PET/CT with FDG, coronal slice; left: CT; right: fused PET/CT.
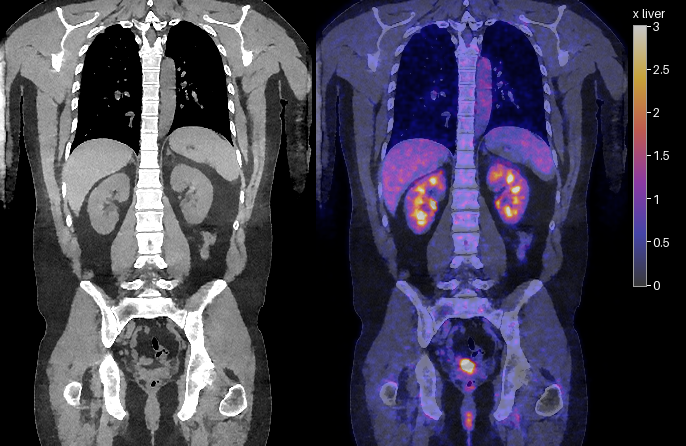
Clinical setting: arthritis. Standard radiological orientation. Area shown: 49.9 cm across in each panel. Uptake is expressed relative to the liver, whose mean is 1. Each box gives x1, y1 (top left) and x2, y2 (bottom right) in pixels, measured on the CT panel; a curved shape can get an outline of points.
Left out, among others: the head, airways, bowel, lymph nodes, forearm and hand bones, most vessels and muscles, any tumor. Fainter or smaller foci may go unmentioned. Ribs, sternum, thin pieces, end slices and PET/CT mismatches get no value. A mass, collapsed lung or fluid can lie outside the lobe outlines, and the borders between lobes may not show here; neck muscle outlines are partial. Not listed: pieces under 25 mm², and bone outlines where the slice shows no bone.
The plane lies in the back part of the trunk.
| Structure | Location | Uptake |
|---|---|---|
| left adrenal gland | x1=166 y1=149 x2=169 y2=153 | - |
| right adrenal gland | x1=130 y1=157 x2=134 y2=163 | - |
| left kidney | x1=170 y1=164 x2=212 y2=223 | mean uptake 1.7 times the liver's |
| right kidney | x1=87 y1=172 x2=128 y2=233 | mean uptake 1.7 times the liver's |
| liver | x1=65 y1=137 x2=131 y2=213 | here 1.0 times the whole liver's mean |
| left lower lobe | x1=166 y1=36 x2=231 y2=141 | mean uptake 0.3 times the liver's |
| right lower lobe | x1=70 y1=57 x2=140 y2=153 | mean uptake 0.4 times the liver's |
| left upper lobe | x1=168 y1=20 x2=223 y2=74 | mean uptake 0.3 times the liver's |
| right upper lobe | x1=80 y1=22 x2=139 y2=89 | mean uptake 0.3 times the liver's |
| spleen | x1=169 y1=125 x2=238 y2=179 | mean uptake 0.8 times the liver's |
| aorta | x1=158 y1=56 x2=174 y2=134 | mean uptake 0.8 times the liver's |
| left deep back muscles | x1=153 y1=0 x2=171 y2=16 | mean uptake 0.4 times the liver's |
| right deep back muscles | x1=129 y1=0 x2=146 y2=19 | mean uptake 0.3 times the liver's |
| left gluteus maximus | x1=212 y1=424 x2=242 y2=445 | mean uptake 0.2 times the liver's |
| right gluteus maximus | x1=57 y1=404 x2=91 y2=445 and x1=51 y1=344 x2=67 y2=386 | mean uptake 0.2 times the liver's |
| left gluteus medius | x1=206 y1=290 x2=251 y2=380 | mean uptake 0.3 times the liver's |
| right gluteus medius | x1=61 y1=287 x2=95 y2=379 | mean uptake 0.3 times the liver's |
| left gluteus minimus | outline 207,342 213,347 215,354 221,362 225,371 225,376 221,376 218,373 218,367 214,363 210,354 | - |
| left psoas | x1=163 y1=199 x2=189 y2=275 | mean uptake 0.2 times the liver's |
| left iliopsoas | x1=188 y1=292 x2=201 y2=308 | - |
| right psoas | x1=112 y1=201 x2=134 y2=279 | mean uptake 0.2 times the liver's |
| left ilium, acetabulum and ischium | outline 216,279 225,281 225,285 220,293 201,312 203,344 213,366 207,375 206,384 198,391 195,410 187,419 182,420 179,418 178,412 182,408 185,396 186,374 191,354 191,344 183,324 188,312 195,311 200,306 | mean uptake 0.4 times the liver's |
| right hip bone | x1=98 y1=352 x2=125 y2=419 | mean uptake 0.4 times the liver's |
| right ilium | outline 81,280 90,281 90,284 99,292 104,303 111,309 118,333 108,348 105,348 101,338 102,315 100,307 95,303 93,297 79,284 | mean uptake 0.5 times the liver's |
| sacrum | x1=112 y1=296 x2=184 y2=329 | mean uptake 0.6 times the liver's |
| left femur | x1=220 y1=384 x2=246 y2=415 and x1=204 y1=370 x2=213 y2=384 | mean uptake 0.1 times the liver's |
| right femur | x1=63 y1=382 x2=80 y2=405 | mean uptake 0.2 times the liver's |
| left scapula | outline 246,4 249,6 240,22 239,29 242,34 243,48 251,50 251,60 247,65 243,63 241,37 238,31 232,25 223,21 210,21 204,18 204,15 207,15 211,19 237,22 243,14 243,6 | mean uptake 0.4 times the liver's |
| right scapula | outline 57,6 61,7 62,18 70,24 92,19 96,12 92,20 74,26 65,35 62,41 62,48 64,49 62,50 59,70 53,68 51,56 61,50 61,42 66,27 58,15 | mean uptake 0.5 times the liver's |
| vertebrae (parts of 17 levels) | x1=147 y1=0 x2=151 y2=4 and x1=145 y1=10 x2=158 y2=19 and x1=132 y1=19 x2=148 y2=29 and x1=152 y1=20 x2=165 y2=28 and x1=140 y1=32 x2=162 y2=51 and x1=141 y1=52 x2=160 y2=66 and x1=142 y1=69 x2=158 y2=81 and x1=142 y1=84 x2=158 y2=98 and x1=141 y1=100 x2=157 y2=114 and x1=140 y1=116 x2=157 y2=130 and x1=140 y1=132 x2=157 y2=148 and x1=140 y1=150 x2=157 y2=166 and x1=136 y1=169 x2=160 y2=185 and x1=135 y1=189 x2=162 y2=208 and x1=135 y1=211 x2=162 y2=229 and x1=135 y1=232 x2=163 y2=251 and x1=133 y1=255 x2=165 y2=266 and x1=121 y1=279 x2=141 y2=288 and x1=156 y1=279 x2=176 y2=288 and x1=140 y1=289 x2=160 y2=295 | mean uptake 0.8 times the liver's |
| right ribs | x1=119 y1=20 x2=132 y2=26 and x1=87 y1=26 x2=102 y2=36 and x1=135 y1=36 x2=140 y2=43 and x1=79 y1=45 x2=87 y2=55 and x1=139 y1=50 x2=140 y2=55 and x1=75 y1=64 x2=81 y2=74 and x1=72 y1=81 x2=78 y2=91 and x1=71 y1=99 x2=76 y2=110 and x1=71 y1=119 x2=76 y2=133 and x1=65 y1=142 x2=69 y2=159 and x1=62 y1=182 x2=64 y2=196 and x1=66 y1=216 x2=70 y2=226 | - |
| left ribs | x1=169 y1=20 x2=178 y2=24 and x1=200 y1=25 x2=215 y2=35 and x1=161 y1=35 x2=165 y2=43 and x1=218 y1=45 x2=225 y2=55 and x1=224 y1=65 x2=229 y2=75 and x1=228 y1=84 x2=234 y2=94 and x1=228 y1=101 x2=234 y2=113 and x1=230 y1=121 x2=234 y2=135 and x1=236 y1=150 x2=240 y2=166 and x1=240 y1=191 x2=243 y2=203 and x1=233 y1=221 x2=237 y2=229 | - |
On PET there is increased uptake at x1=188 y1=206 x2=200 y2=216, x1=190 y1=171 x2=197 y2=183 and x1=194 y1=186 x2=203 y2=193, in or next to the left kidney (highest among them: peak above 3 times the liver's mean, the top of the scale). Increased uptake in or close to the right kidney lies at x1=95 y1=209 x2=110 y2=225, x1=98 y1=185 x2=107 y2=205 and x1=113 y1=199 x2=120 y2=210; brightest of these: peak above 3 times the liver's mean, the top of the scale.
Further areas of uptake in the abdomen or pelvis: x1=144 y1=359 x2=158 y2=373; peak above 3 times the liver's mean, the top of the scale.